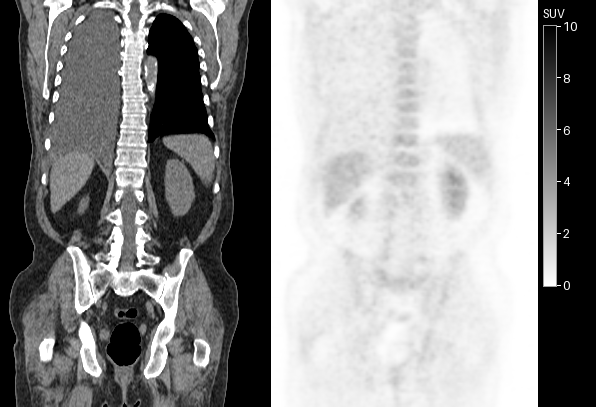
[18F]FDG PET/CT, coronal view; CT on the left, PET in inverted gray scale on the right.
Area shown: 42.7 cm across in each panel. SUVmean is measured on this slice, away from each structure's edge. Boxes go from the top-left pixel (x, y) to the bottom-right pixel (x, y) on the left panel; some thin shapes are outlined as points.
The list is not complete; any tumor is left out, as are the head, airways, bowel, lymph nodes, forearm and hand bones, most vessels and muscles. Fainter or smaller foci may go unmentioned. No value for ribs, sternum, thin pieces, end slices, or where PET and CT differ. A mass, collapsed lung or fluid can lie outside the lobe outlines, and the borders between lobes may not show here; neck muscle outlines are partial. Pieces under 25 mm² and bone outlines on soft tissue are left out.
The plane lies in the back part of the trunk.
Outlined structures:
- Left kidney: (164, 158) to (193, 215); SUVmean 2.4
- Right kidney: (79, 197) to (87, 211)
- Liver: (49, 152) to (93, 211); SUVmean 2.2
- Left lower lobe: (147, 34) to (212, 142); SUVmean 0.4
- Left upper lobe: (149, 15) to (196, 57); SUVmean 0.5
- Spleen: (163, 135) to (213, 181); SUVmean 1.7
- Aorta: (145, 56) to (157, 97); SUVmean 1.0
- Left gluteus maximus: (191, 386) to (201, 400) and (213, 328) to (218, 340)
- Right gluteus maximus: (23, 294) to (48, 340) and (32, 358) to (59, 402); SUVmean 0.6
- Left gluteus medius: (181, 259) to (215, 337); SUVmean 0.7
- Right gluteus medius: (47, 251) to (72, 308); SUVmean 0.6
- Left gluteus minimus: (180, 323) to (183, 327)
- Left psoas: (147, 180) to (155, 209)
- Left iliacus: (170, 268) to (172, 271)
- Right psoas: (108, 178) to (111, 192) and (104, 204) to (106, 209)
- Left hip bone: outline (182, 248) (191, 249) (191, 254) (188, 257) (177, 287) (176, 310) (172, 319) (173, 331) (171, 337) (165, 343) (165, 363) (156, 376) (145, 378) (144, 369) (149, 361) (152, 339) (159, 324) (166, 318) (166, 313) (158, 300) (166, 282) (166, 272) (168, 276) (176, 276) (180, 269) (178, 253); SUVmean 1.3
- Right ilium: (67, 246) to (93, 312); SUVmean 1.3
- Right hip bone: (79, 323) to (100, 376); SUVmean 1.0
- Sacrum: (88, 263) to (165, 301); SUVmean 1.6
- Left femur: (193, 338) to (209, 367); SUVmean 0.5
- Right femur: (39, 338) to (53, 361); SUVmean 0.4
- Left humerus: (212, 0) to (228, 7)
- Left scapula: outline (190, 0) (211, 0) (224, 8) (217, 15) (215, 21) (218, 41) (217, 53) (220, 62) (220, 72) (215, 87) (211, 87) (211, 83) (216, 80) (219, 72) (216, 55) (216, 36) (207, 17) (202, 12) (192, 8); SUVmean 1.1
- Right scapula: outline (45, 0) (70, 0) (69, 7) (56, 15) (48, 34) (46, 49) (46, 85) (48, 95) (46, 98) (43, 97) (43, 83) (46, 68) (45, 45) (48, 33) (49, 8) (44, 5); SUVmean 0.7
- Vertebrae (parts of 17 levels): (123, 0) to (132, 5) and (138, 0) to (146, 5) and (112, 0) to (129, 14) and (140, 2) to (158, 14) and (123, 15) to (130, 27) and (139, 15) to (146, 31) and (124, 32) to (144, 46) and (122, 45) to (143, 59) and (119, 60) to (140, 78) and (122, 77) to (141, 83) and (122, 84) to (144, 98) and (122, 99) to (144, 112) and (120, 114) to (146, 128) and (117, 129) to (146, 147) and (114, 148) to (146, 166) and (117, 167) to (143, 187) and (115, 191) to (121, 200) and (136, 191) to (143, 200) and (105, 208) to (121, 224) and (135, 210) to (147, 222) and (107, 227) to (122, 248) and (135, 227) to (149, 245) and (95, 244) to (119, 262) and (136, 246) to (158, 263); SUVmean 1.9
- Right ribs: (95, 0) to (110, 7) and (115, 15) to (121, 22) and (76, 17) to (83, 23) and (121, 28) to (124, 35) and (65, 32) to (70, 40) and (61, 45) to (66, 55) and (57, 62) to (61, 70) and (54, 75) to (60, 85) and (53, 92) to (57, 102) and (49, 113) to (52, 123) and (45, 139) to (48, 149) and (42, 173) to (44, 183)
- Left ribs: (159, 4) to (172, 10) and (147, 17) to (152, 22) and (183, 21) to (191, 29) and (144, 28) to (147, 35) and (194, 38) to (199, 44) and (144, 43) to (146, 48) and (198, 49) to (203, 57) and (200, 62) to (205, 70) and (201, 75) to (206, 85) and (203, 96) to (207, 104) and (208, 116) to (212, 127) and (214, 146) to (218, 157) and (214, 182) to (218, 190)
Increased uptake in or close to the left kidney lies at (179, 176) to (182, 179); peak SUV 4.1 in this picture.